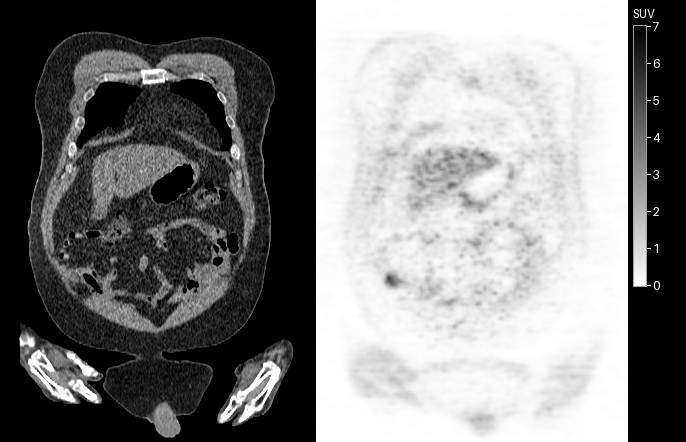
FDG PET/CT, coronal slice; left: CT; right: PET, darker meaning more uptake.
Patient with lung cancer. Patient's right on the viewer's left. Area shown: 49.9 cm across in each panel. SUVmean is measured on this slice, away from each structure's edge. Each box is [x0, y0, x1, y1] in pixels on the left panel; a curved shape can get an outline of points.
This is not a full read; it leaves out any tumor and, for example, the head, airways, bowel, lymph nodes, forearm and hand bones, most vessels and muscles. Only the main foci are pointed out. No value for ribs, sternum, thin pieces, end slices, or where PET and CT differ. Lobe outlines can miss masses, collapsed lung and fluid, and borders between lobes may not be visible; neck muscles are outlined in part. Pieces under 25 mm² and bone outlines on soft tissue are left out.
The plane lies in the front part of the trunk.
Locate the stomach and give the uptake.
At [148, 161, 199, 205]; SUVmean 0.7, well below the liver.
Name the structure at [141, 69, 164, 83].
Sternum.
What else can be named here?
Right upper lobe: [91, 82, 137, 100]
Right middle lobe: [77, 90, 139, 147]; SUVmean 0.4, well below the liver
Left ribs: [202, 73, 211, 81] and [218, 92, 225, 102] and [226, 118, 234, 126] and [230, 144, 238, 158]
Liver: [92, 144, 184, 218]; SUVmean 2.2
Left upper lobe: outline 183,81 201,81 211,86 222,107 224,121 229,129 229,147 227,149 221,149 223,145 222,137 207,112 187,96 172,91 171,86 173,84; SUVmean 0.5, well below the liver
Right ribs: [82, 88, 94, 100] and [76, 118, 84, 128] and [68, 144, 74, 154]
There is also increased uptake at [71, 275, 77, 284] (peak SUV 5.4 in this picture), outside the named organs.